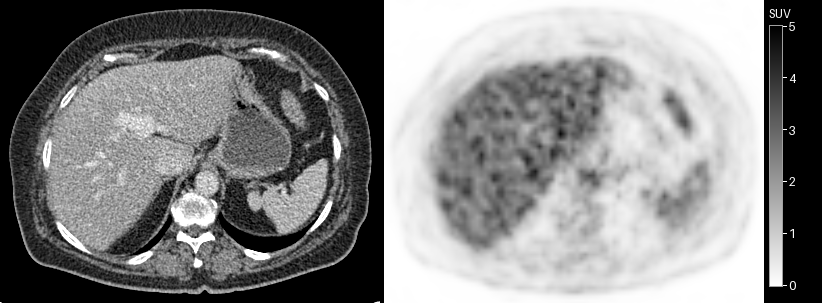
[18F]FDG PET/CT, transverse slice; left: CT; right: PET, darker meaning more uptake.
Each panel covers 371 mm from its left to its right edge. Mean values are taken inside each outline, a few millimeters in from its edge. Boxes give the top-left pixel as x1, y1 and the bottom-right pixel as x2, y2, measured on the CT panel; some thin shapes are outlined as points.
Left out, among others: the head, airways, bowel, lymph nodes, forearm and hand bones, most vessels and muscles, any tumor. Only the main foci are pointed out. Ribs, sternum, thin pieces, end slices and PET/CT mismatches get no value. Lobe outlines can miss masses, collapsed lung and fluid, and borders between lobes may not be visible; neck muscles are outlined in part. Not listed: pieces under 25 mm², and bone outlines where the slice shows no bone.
Level of the lung bases and upper abdomen.
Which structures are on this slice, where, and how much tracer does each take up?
Outlined structures:
Right adrenal gland: x1=153 y1=177 x2=170 y2=196
Liver: x1=48 y1=54 x2=241 y2=249; SUVmean about 2.7
Left lower lobe: outline 221,216 234,230 261,239 304,233 293,243 278,249 251,249 228,233
Right lower lobe: x1=144 y1=222 x2=169 y2=249
Spleen: x1=247 y1=159 x2=327 y2=233; SUVmean about 2.0
Stomach: x1=208 y1=70 x2=290 y2=178; SUVmean about 0.9
Aorta: x1=194 y1=170 x2=218 y2=195; SUVmean about 2.6
Inferior vena cava: x1=154 y1=154 x2=183 y2=175; SUVmean about 2.4
Portal and splenic vein: x1=117 y1=113 x2=161 y2=138; SUVmean about 2.0
Left deep back muscles: x1=201 y1=244 x2=246 y2=273; SUVmean about 0.9
Right deep back muscles: x1=147 y1=244 x2=190 y2=275; SUVmean about 1.0
Vertebrae (parts of two levels): x1=174 y1=213 x2=213 y2=226 and x1=177 y1=235 x2=214 y2=252 and x1=195 y1=259 x2=201 y2=266
Right ribs: x1=60 y1=87 x2=76 y2=106 and x1=44 y1=139 x2=50 y2=166 and x1=56 y1=220 x2=87 y2=252 and x1=127 y1=251 x2=150 y2=264
Left ribs: x1=314 y1=84 x2=327 y2=98 and x1=333 y1=134 x2=340 y2=156 and x1=311 y1=200 x2=332 y2=229 and x1=245 y1=250 x2=270 y2=260